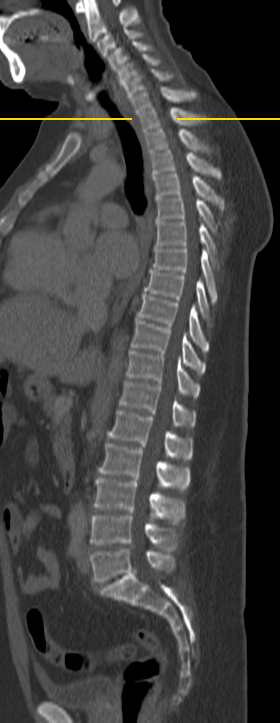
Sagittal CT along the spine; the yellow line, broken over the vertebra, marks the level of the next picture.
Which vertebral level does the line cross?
The line runs through the body of T1.
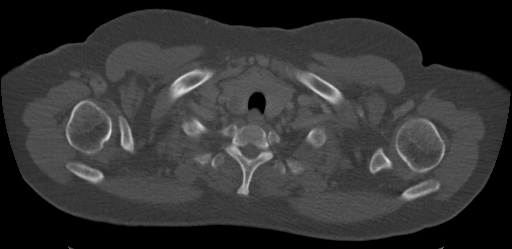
CT, axial slice, bone window.
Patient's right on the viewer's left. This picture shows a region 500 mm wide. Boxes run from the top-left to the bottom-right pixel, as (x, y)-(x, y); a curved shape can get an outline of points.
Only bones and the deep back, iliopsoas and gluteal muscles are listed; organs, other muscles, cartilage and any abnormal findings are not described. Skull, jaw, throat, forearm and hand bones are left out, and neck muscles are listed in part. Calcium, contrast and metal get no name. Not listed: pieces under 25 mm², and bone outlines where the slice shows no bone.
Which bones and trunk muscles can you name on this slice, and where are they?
[{"structure": "T1 vertebra", "location": "(224, 126)-(272, 194)"}, {"structure": "part of T2", "location": "(212, 154)-(223, 166) and (275, 163)-(284, 173)"}, {"structure": "left 1st rib", "location": "(306, 129)-(325, 146) and (273, 136)-(278, 141)"}, {"structure": "left 2nd rib", "location": "(287, 160)-(302, 171)"}, {"structure": "right 1st rib", "location": "(183, 119)-(206, 137) and (222, 130)-(230, 134)"}, {"structure": "right 2nd rib", "location": "(195, 153)-(211, 163)"}, {"structure": "left clavicle", "location": "(291, 70)-(344, 105)"}, {"structure": "right clavicle", "location": "(166, 69)-(214, 103)"}, {"structure": "left humerus", "location": "(395, 118)-(444, 172)"}, {"structure": "right humerus", "location": "(66, 100)-(112, 154)"}, {"structure": "left scapula", "location": "(401, 179)-(438, 200) and (370, 148)-(400, 172)"}, {"structure": "right scapula", "location": "(67, 161)-(103, 183) and (118, 118)-(135, 153)"}, {"structure": "left deep back muscles", "location": "(254, 166)-(283, 192)"}, {"structure": "right deep back muscles", "location": "(211, 159)-(240, 188)"}]